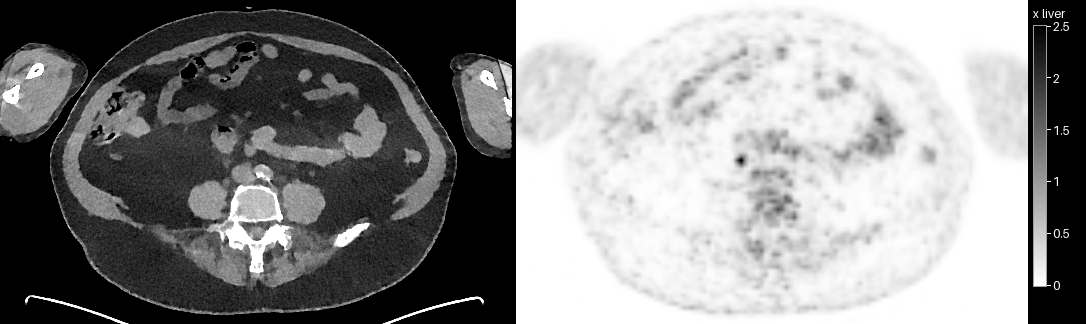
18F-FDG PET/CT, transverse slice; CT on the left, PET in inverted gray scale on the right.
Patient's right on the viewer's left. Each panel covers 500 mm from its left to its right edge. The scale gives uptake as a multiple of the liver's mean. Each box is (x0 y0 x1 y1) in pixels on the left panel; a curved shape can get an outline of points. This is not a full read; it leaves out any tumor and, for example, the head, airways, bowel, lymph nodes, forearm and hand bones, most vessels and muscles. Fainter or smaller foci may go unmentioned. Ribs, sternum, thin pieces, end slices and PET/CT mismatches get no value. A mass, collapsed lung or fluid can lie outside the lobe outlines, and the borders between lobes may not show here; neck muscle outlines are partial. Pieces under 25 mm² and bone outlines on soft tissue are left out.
Level of the iliac crests.
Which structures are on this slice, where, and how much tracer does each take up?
| Structure | Location | Uptake |
|---|---|---|
| left common iliac artery | (264 170 273 180) | - |
| right common iliac artery | (255 167 262 175) | - |
| IVC | (232 166 254 182) | - |
| left paraspinal muscles | (268 245 323 283) | about 0.4 x liver |
| right paraspinal muscles | (186 241 248 281) | about 0.3 x liver |
| left psoas muscle | (283 184 322 221) | about 0.1 x liver |
| right psoas muscle | (191 182 227 218) | about 0.2 x liver |
| left iliac bone | (327 221 369 249) | - |
| vertebrae (parts of two levels) | (209 187 286 274) and (235 244 241 248) | about 0.8 x liver |